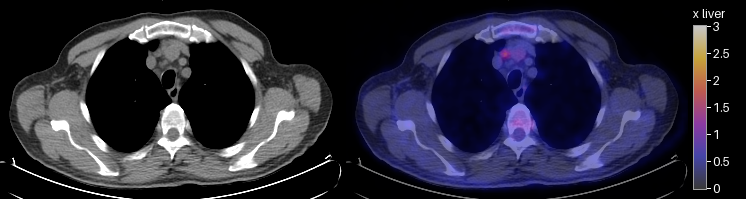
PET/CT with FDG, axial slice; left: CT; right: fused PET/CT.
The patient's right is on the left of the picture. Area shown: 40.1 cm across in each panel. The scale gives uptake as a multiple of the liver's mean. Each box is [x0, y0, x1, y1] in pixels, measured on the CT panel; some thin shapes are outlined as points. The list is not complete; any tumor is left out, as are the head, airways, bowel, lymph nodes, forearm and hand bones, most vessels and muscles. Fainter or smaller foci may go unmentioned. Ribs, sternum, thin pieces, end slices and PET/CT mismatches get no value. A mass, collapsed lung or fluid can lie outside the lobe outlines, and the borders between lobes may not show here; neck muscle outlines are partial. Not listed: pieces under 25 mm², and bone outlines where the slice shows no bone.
Thoracic level.
[{"structure": "left upper lobe", "location": "[179, 42, 253, 148]", "uptake": "mean uptake 0.2 times the liver's"}, {"structure": "right upper lobe", "location": "[86, 39, 170, 152] and [148, 41, 156, 49]", "uptake": "mean uptake 0.2 times the liver's"}, {"structure": "left deep back muscles", "location": "[176, 147, 198, 165]", "uptake": "mean uptake 0.3 times the liver's"}, {"structure": "right deep back muscles", "location": "[145, 147, 168, 168]", "uptake": "mean uptake 0.3 times the liver's"}, {"structure": "left scapula", "location": "outline 282,110 292,111 293,116 282,120 274,135 258,147 253,156 255,164 230,169 242,156 271,135 277,114"}, {"structure": "right scapula", "location": "outline 53,120 65,120 74,142 88,149 116,174 101,173 96,161 86,150 75,146 65,130 55,130 52,127"}, {"structure": "sternum", "location": "[145, 21, 190, 38]"}, {"structure": "vertebrae (parts of two levels)", "location": "[166, 104, 182, 112] and [161, 110, 184, 134] and [158, 138, 189, 156]", "uptake": "mean uptake 0.9 times the liver's"}, {"structure": "right ribs", "location": "[91, 51, 102, 74] and [81, 103, 89, 121] and [93, 136, 106, 151] and [135, 145, 151, 158]"}, {"structure": "left ribs", "location": "[242, 61, 256, 84] and [250, 108, 258, 126] and [221, 142, 245, 156]"}]